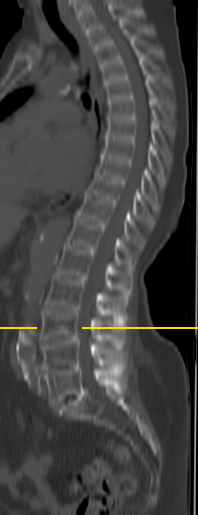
The yellow line on this side view shows where the following axial slice lies.
The slice is at L3.
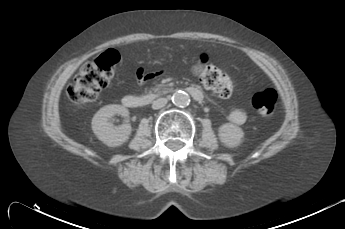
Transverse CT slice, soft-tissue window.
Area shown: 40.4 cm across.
Tissue areas on this L3 slice:
Visceral fat: 168 cm²
Skeletal muscle: 120 cm², mean density -2 HU
Subcutaneous fat: 288 cm², mean density -112 HU